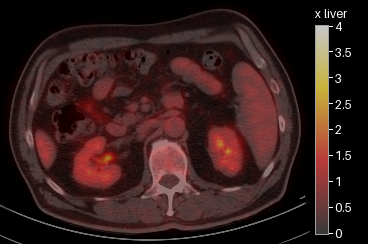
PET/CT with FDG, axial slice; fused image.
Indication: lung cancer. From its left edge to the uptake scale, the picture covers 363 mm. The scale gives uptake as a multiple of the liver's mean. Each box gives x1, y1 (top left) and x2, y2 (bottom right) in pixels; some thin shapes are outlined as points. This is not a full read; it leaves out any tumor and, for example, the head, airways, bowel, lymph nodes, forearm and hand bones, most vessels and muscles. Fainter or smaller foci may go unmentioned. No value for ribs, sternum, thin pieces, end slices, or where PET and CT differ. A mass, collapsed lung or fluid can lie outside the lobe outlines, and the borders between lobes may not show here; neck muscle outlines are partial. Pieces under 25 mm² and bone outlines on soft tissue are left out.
Abdominal level.
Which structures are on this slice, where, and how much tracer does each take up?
Outlined structures:
- Left kidney: x1=208 y1=127 x2=240 y2=176; mean uptake 1.3 times the liver's
- Right kidney: x1=73 y1=136 x2=121 y2=186; mean uptake 1.3 times the liver's
- Liver: x1=35 y1=130 x2=55 y2=169; mean uptake on this slice 1.0 times the whole liver's mean
- Pancreas: x1=115 y1=113 x2=141 y2=124
- Spleen: x1=232 y1=62 x2=277 y2=167; mean uptake 0.7 times the liver's
- Aorta: x1=164 y1=117 x2=185 y2=137; mean uptake 0.7 times the liver's
- Inferior vena cava: x1=136 y1=121 x2=151 y2=131
- Left deep back muscles: x1=175 y1=190 x2=247 y2=218; mean uptake 0.3 times the liver's
- Right deep back muscles: x1=98 y1=198 x2=165 y2=220; mean uptake 0.3 times the liver's
- Right psoas: x1=143 y1=171 x2=148 y2=182
- Vertebra: x1=142 y1=141 x2=197 y2=214; mean uptake 0.9 times the liver's
- Right ribs: x1=26 y1=131 x2=32 y2=146 and x1=47 y1=179 x2=63 y2=194 and x1=95 y1=198 x2=104 y2=199
- Left ribs: x1=272 y1=80 x2=278 y2=93 and x1=279 y1=116 x2=284 y2=131 and x1=263 y1=163 x2=273 y2=176 and x1=223 y1=187 x2=239 y2=191
Increased uptake in or close to the left kidney lies at x1=218 y1=142 x2=222 y2=145; peak uptake 2.4 times the liver's mean. On PET there is increased uptake at x1=104 y1=156 x2=110 y2=160, in or next to the right kidney (peak uptake 2.5 times the liver's mean).